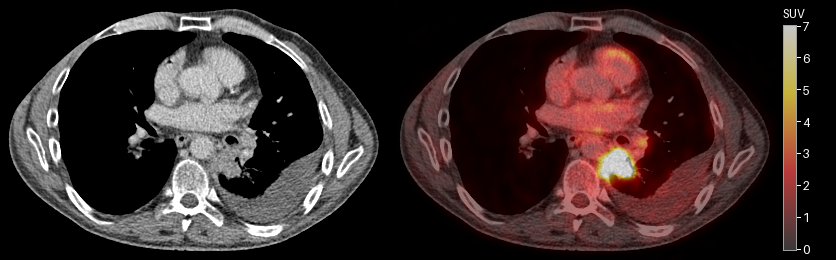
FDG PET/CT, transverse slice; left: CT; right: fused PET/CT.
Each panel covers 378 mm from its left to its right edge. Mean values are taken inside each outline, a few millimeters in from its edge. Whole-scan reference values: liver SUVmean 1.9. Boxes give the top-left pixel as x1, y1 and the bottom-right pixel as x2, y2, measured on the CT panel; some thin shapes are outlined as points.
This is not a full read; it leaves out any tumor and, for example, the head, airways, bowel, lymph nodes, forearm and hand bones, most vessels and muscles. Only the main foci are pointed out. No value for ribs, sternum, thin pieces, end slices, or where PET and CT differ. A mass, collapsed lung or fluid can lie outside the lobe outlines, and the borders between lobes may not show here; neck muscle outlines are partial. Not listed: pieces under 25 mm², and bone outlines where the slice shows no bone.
Thoracic level.
[{"structure": "left lower lobe", "location": "x1=219 y1=155 x2=268 y2=197"}, {"structure": "right lower lobe", "location": "x1=60 y1=130 x2=176 y2=214", "uptake": "SUVmean about 0.3, well below the liver"}, {"structure": "right middle lobe", "location": "x1=59 y1=47 x2=162 y2=134", "uptake": "SUVmean about 0.3, well below the liver"}, {"structure": "left upper lobe", "location": "x1=223 y1=33 x2=322 y2=185", "uptake": "SUVmean about 0.5, well below the liver"}, {"structure": "right upper lobe", "location": "x1=74 y1=32 x2=195 y2=69", "uptake": "SUVmean about 0.2, well below the liver"}, {"structure": "left atrium", "location": "x1=174 y1=102 x2=233 y2=128", "uptake": "SUVmean about 2.5, above the liver"}, {"structure": "right atrium", "location": "x1=152 y1=56 x2=179 y2=97", "uptake": "SUVmean about 1.8, similar to the liver"}, {"structure": "aorta", "location": "x1=179 y1=65 x2=218 y2=97 and x1=189 y1=136 x2=213 y2=158", "uptake": "SUVmean about 1.7, similar to the liver"}, {"structure": "junction of the right ventricular outflow tract and the main pulmonary artery", "location": "x1=203 y1=47 x2=244 y2=84", "uptake": "SUVmean about 2.5, above the liver"}, {"structure": "left deep back muscles", "location": "x1=191 y1=216 x2=236 y2=240", "uptake": "SUVmean about 0.6"}, {"structure": "right deep back muscles", "location": "x1=137 y1=213 x2=181 y2=234", "uptake": "SUVmean about 0.7"}, {"structure": "left scapula", "location": "x1=338 y1=148 x2=361 y2=176"}, {"structure": "right scapula", "location": "outline 29,129 39,137 44,150 46,169 41,164 38,153 28,137 27,132"}, {"structure": "sternum", "location": "x1=180 y1=17 x2=210 y2=29"}, {"structure": "vertebrae (parts of two levels)", "location": "x1=156 y1=159 x2=222 y2=225 and x1=183 y1=219 x2=190 y2=228", "uptake": "SUVmean about 1.8"}, {"structure": "right ribs", "location": "x1=95 y1=24 x2=119 y2=38 and x1=52 y1=70 x2=68 y2=92 and x1=48 y1=110 x2=58 y2=126 and x1=49 y1=139 x2=59 y2=163 and outline 68,186 90,207 91,215 95,219 111,223 97,223 88,217 69,197 66,188 and x1=166 y1=189 x2=170 y2=195"}, {"structure": "left ribs", "location": "x1=268 y1=38 x2=305 y2=68 and x1=319 y1=102 x2=332 y2=128 and x1=322 y1=152 x2=332 y2=174 and x1=303 y1=186 x2=321 y2=214 and x1=209 y1=189 x2=217 y2=201 and x1=245 y1=224 x2=281 y2=236"}]
Focal uptake in the chest, left of the midline, next to the left lower lobe and the spine, at x1=202 y1=143 x2=248 y2=186: peak over SUV 7, where the scale ends. Focal uptake in the chest, left of the midline, next to the left upper lobe, at x1=243 y1=136 x2=256 y2=150: peak SUV 3.8 in this picture.